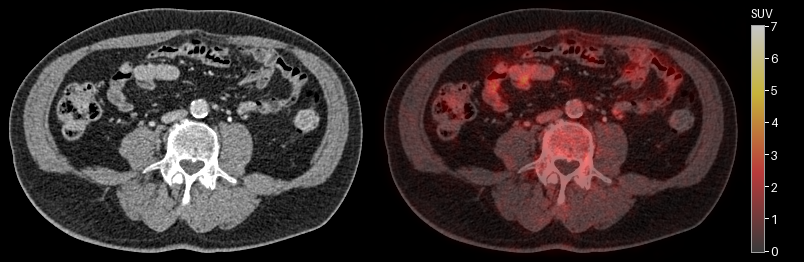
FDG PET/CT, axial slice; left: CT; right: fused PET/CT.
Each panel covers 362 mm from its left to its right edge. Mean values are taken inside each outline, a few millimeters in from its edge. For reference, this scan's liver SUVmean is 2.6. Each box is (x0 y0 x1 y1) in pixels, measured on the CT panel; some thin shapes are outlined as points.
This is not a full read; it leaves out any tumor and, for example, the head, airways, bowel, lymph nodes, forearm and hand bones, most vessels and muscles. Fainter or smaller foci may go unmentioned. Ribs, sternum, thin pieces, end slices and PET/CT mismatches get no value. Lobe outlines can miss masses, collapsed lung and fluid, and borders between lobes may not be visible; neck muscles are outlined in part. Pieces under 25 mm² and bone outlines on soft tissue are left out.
Abdomen.
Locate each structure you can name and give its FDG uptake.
[{"structure": "aorta", "location": "(190 100 208 117)", "uptake": "SUVmean about 1.4, below the liver"}, {"structure": "inferior vena cava", "location": "(161 109 186 122)"}, {"structure": "left deep back muscles", "location": "(192 183 254 230)", "uptake": "SUVmean about 0.7"}, {"structure": "right deep back muscles", "location": "(121 177 180 226)", "uptake": "SUVmean about 0.6"}, {"structure": "left psoas", "location": "(220 124 249 173)", "uptake": "SUVmean about 0.8"}, {"structure": "right psoas", "location": "(123 127 159 165)", "uptake": "SUVmean about 0.7"}, {"structure": "vertebrae (parts of two levels)", "location": "outline 186,121 202,123 213,130 217,141 217,166 234,182 217,176 212,188 200,174 189,184 188,200 183,202 186,177 179,169 171,175 169,182 159,168 144,170 166,156 170,132 and (174 174 182 182) and (200 178 208 185)", "uptake": "SUVmean about 1.9"}]